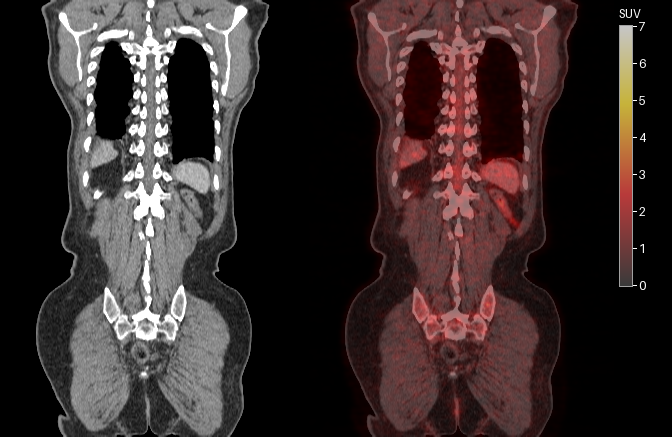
FDG PET/CT, coronal view; left: CT; right: fused PET/CT.
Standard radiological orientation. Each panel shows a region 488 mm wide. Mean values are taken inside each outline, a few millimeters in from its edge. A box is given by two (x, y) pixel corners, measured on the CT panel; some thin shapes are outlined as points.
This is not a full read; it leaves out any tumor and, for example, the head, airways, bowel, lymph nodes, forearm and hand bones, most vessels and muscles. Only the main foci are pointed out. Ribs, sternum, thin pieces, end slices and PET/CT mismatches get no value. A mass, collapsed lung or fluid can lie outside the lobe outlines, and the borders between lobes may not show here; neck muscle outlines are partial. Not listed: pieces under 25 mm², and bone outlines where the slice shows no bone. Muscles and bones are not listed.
The plane lies in the back part of the trunk.
The liver is at (89, 141)-(118, 168), mean SUV 1.8. Lower lobe of the left lung, (167, 62)-(214, 162), mean SUV 0.5. The lower lobe of the right lung is at (93, 58)-(132, 138), mean SUV 0.7. Upper lobe of the left lung (169, 39)-(209, 72): mean SUV 0.5. Upper lobe of the right lung: (98, 41)-(122, 68). Spleen, (175, 161)-(210, 192), mean SUV 1.9.